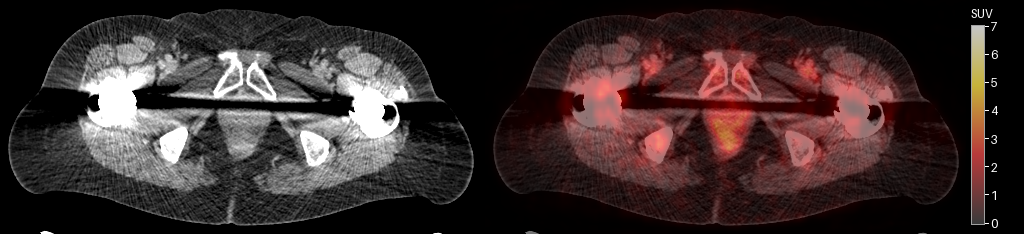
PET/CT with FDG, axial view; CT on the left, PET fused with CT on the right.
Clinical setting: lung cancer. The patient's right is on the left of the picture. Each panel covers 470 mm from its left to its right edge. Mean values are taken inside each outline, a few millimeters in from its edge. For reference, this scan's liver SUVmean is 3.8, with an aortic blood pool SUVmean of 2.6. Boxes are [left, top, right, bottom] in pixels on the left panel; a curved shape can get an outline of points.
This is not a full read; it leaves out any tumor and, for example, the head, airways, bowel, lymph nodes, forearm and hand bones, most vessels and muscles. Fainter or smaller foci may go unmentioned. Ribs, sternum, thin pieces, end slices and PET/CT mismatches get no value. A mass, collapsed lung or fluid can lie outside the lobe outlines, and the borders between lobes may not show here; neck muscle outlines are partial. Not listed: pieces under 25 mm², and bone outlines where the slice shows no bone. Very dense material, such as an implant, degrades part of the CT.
The slice passes through the pelvis.
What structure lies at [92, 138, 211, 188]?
Right gluteus maximus, SUVmean 0.9.
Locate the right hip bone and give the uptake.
At [214, 52, 242, 97] and [160, 126, 187, 162]; SUVmean 2.2.
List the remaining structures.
Left gluteus maximus: [260, 151, 388, 193]; SUVmean 0.8
Left hip bone: [300, 131, 328, 165] and [246, 57, 276, 102]; SUVmean 1.7
Right femur: [89, 78, 136, 127]; SUVmean 1.5
Left femur: [350, 90, 398, 138]; SUVmean 1.1